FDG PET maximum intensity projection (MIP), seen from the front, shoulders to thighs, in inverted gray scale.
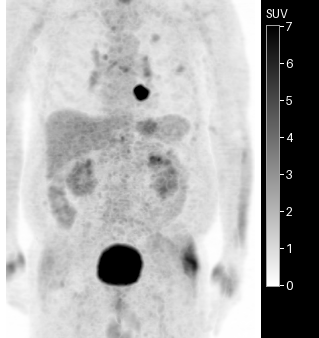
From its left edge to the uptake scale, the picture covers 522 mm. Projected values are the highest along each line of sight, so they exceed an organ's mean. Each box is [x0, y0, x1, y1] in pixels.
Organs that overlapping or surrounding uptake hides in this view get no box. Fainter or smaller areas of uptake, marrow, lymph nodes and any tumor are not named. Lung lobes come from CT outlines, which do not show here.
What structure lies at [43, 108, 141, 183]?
Liver, projected value about SUV 2.4.
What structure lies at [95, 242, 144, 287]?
Urinary bladder, peak above SUV 7, the top of the scale.
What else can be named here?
Spleen: [141, 113, 191, 150]; projected value about SUV 1.9
Left kidney: [142, 151, 180, 203]; peak SUV 5.6 in this picture
Right kidney: [61, 158, 97, 198]; peak SUV 4.4 in this picture
There is a focus of increased uptake in the left lung field, in or next to the left lower lobe (peak above SUV 7, the top of the scale), at [132, 83, 150, 102]. Focal uptake over the left gluteus medius, at [182, 245, 197, 272]: peak SUV 6.4 in this picture. Focal uptake in the chest, left of the midline, at [117, 65, 127, 72]: peak SUV 4.1 in this picture. There is a focus of increased uptake in the lower neck, near the midline (peak SUV 3.9 in this picture), at [118, 0, 130, 5]. Focal uptake in the chest, near the midline, at [106, 60, 117, 71]: peak SUV 3.5 in this picture.